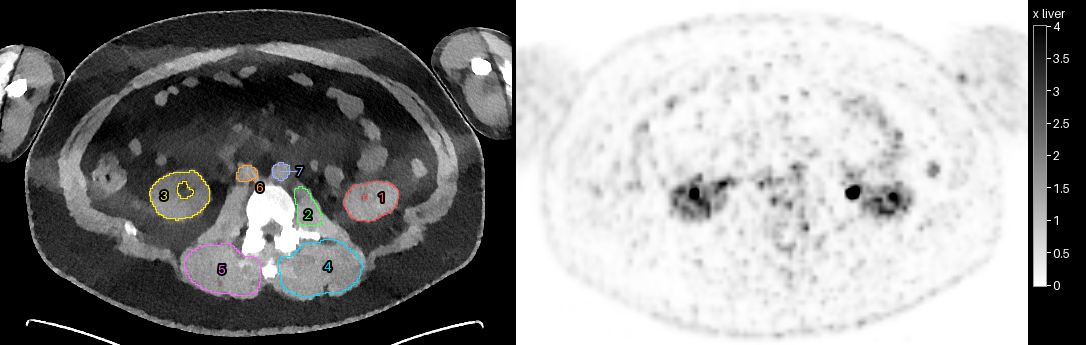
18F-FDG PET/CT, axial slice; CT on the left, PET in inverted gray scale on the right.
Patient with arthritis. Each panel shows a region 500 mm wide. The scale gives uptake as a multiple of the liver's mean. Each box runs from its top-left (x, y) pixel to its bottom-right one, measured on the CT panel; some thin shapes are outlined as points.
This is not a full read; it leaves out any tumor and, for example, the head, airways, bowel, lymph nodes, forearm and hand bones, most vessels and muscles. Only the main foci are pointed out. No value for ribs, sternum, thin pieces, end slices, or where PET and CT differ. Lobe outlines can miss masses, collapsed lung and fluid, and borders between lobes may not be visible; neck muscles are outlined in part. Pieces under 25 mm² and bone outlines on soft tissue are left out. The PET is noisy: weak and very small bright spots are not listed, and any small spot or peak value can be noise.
Abdomen.
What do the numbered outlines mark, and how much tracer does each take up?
1: left kidney, mean uptake 2.2 times the liver's
2: left psoas, mean uptake 0.4 times the liver's
3: right kidney, mean uptake 2.0 times the liver's
4: left deep back muscles, mean uptake 0.3 times the liver's
5: right deep back muscles, mean uptake 0.2 times the liver's
6: inferior vena cava, mean uptake 0.9 times the liver's
7: aorta, mean uptake 1.7 times the liver's
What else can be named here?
Right psoas: (220, 188) to (245, 225); mean uptake 0.3 times the liver's
Vertebrae (parts of two levels): (242, 185) to (318, 253) and (252, 238) to (263, 250) and (276, 238) to (286, 250) and (262, 267) to (275, 275); mean uptake 0.9 times the liver's
Right rib: (124, 222) to (134, 233)
Increased uptake in or close to the left kidney lies at (329, 184) to (346, 199) and (347, 187) to (390, 216); highest among them: peak above 4 times the liver's mean, the top of the scale. On PET there is increased uptake at (157, 175) to (194, 217), (165, 205) to (178, 217) and (197, 178) to (218, 194), in or next to the right kidney (brightest of these: peak above 4 times the liver's mean, the top of the scale).